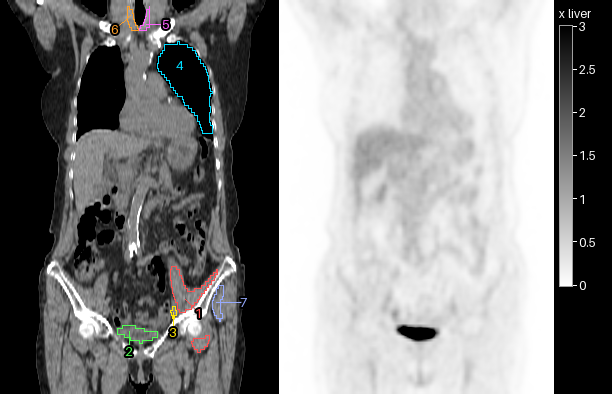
18F-FDG PET/CT, coronal slice; CT on the left, PET in inverted gray scale on the right.
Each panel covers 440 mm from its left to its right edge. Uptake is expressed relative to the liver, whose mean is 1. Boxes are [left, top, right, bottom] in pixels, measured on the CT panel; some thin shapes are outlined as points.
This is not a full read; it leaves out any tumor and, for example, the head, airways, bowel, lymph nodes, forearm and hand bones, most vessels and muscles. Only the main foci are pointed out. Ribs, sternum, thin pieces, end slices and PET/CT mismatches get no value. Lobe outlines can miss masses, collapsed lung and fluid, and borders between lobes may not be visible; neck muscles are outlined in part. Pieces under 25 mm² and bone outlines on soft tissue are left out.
The plane lies in the middle of the trunk.
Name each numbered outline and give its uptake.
1: left iliopsoas, mean uptake 0.3 times the liver's
2: urinary bladder, peak above 3 times the liver's mean, the top of the scale
3: left external iliac or femoral vein
4: left upper lobe, mean uptake 0.2 times the liver's
5: left thyroid lobe
6: right thyroid lobe
7: left gluteus minimus, mean uptake 0.3 times the liver's
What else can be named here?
Gallbladder: [92, 178, 108, 202]
Liver: [73, 128, 149, 215]; mean uptake on this slice 1.0 times the whole liver's mean
Right middle lobe: [76, 100, 123, 137]; mean uptake 0.3 times the liver's
Right upper lobe: [77, 47, 124, 102]; mean uptake 0.2 times the liver's
Pancreas: [117, 169, 132, 205] and [159, 166, 172, 187]; mean uptake 0.7 times the liver's
Stomach: [167, 138, 198, 171]; mean uptake 0.7 times the liver's
Myocardium: outline 163,103 178,103 179,106 185,106 188,112 191,113 195,119 195,127 191,133 187,134 187,137 164,137 163,133 158,133 155,130 152,119 162,125 164,130 169,131 170,134 185,134 191,127 190,119 185,112 181,112 180,108 169,108 168,112 166,112 166,109 163,108
Right atrium: [119, 100, 146, 133]; mean uptake 0.7 times the liver's
Left ventricle: [153, 106, 190, 133]; mean uptake 0.7 times the liver's
Right ventricle: [139, 119, 159, 137]; mean uptake 0.7 times the liver's
Aorta: [126, 50, 156, 112] and [127, 172, 151, 240]; mean uptake 0.7 times the liver's
Left common iliac artery: [134, 244, 141, 259]
Left external iliac artery: [172, 300, 174, 305]
Right common iliac artery: [125, 244, 133, 262]
Right iliac artery: [105, 297, 108, 305]
Right external iliac or femoral vein: [103, 306, 108, 315]
Pulmonary artery: [147, 72, 165, 99]; mean uptake 0.7 times the liver's
Left gluteus medius: [222, 278, 234, 315]; mean uptake 0.2 times the liver's
Right gluteus medius: [47, 288, 55, 315]
Right gluteus minimus: [55, 281, 68, 318]; mean uptake 0.3 times the liver's
Right iliopsoas: [70, 275, 105, 312] and [72, 341, 87, 352]; mean uptake 0.4 times the liver's
Left ilium, acetabulum and superior pubic ramus: outline 226,256 229,256 231,262 234,263 235,271 230,271 229,274 225,274 221,278 211,294 205,315 202,315 201,318 193,318 187,325 184,334 166,334 169,325 178,316 186,313 187,310 194,309 194,306 197,305 205,291 213,284 216,275 221,271 221,266; mean uptake 0.4 times the liver's
Left pubic bone: outline 164,335 164,337 163,338 163,340 161,340 160,341 160,343 159,343 158,344 158,346 157,346 156,347 156,349 155,349 154,350 154,352 153,353 153,355 152,356 152,359 152,356 151,355 144,355 144,350 146,350 147,349 147,347 152,347 153,346 153,344 155,344 156,343 156,341 160,341 161,340 161,338 163,338 164,337
Right ilium and acetabulum: outline 54,260 55,263 58,263 60,271 66,280 74,288 77,296 80,297 85,309 89,310 90,313 97,313 98,316 102,316 108,322 112,331 112,334 109,334 108,337 100,337 87,321 77,318 65,288 62,287 56,277 48,274 48,266; mean uptake 0.4 times the liver's
Right pubic bone: [122, 341, 136, 355]
Left clavicle: [150, 19, 174, 46]
Right clavicle: [100, 22, 112, 33]
Left femur: [187, 322, 201, 337]
Right femur: [79, 322, 93, 340]
Right humerus: [36, 0, 43, 5]
Right ribs: [103, 41, 112, 46] and [87, 56, 88, 62] and [78, 78, 80, 87] and [74, 100, 76, 105] and [74, 119, 76, 124] and [73, 134, 75, 143] and [71, 153, 74, 158] and [70, 169, 72, 177] and [70, 191, 72, 199]
Left ribs: [169, 38, 179, 43] and [197, 50, 199, 55] and [208, 69, 210, 77] and [212, 88, 214, 93] and [212, 106, 214, 115] and [212, 122, 215, 130] and [214, 138, 217, 146] and [216, 159, 219, 168] and [219, 181, 220, 190]